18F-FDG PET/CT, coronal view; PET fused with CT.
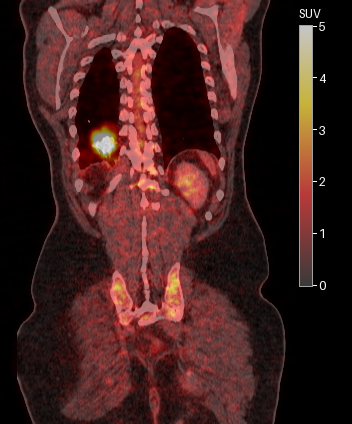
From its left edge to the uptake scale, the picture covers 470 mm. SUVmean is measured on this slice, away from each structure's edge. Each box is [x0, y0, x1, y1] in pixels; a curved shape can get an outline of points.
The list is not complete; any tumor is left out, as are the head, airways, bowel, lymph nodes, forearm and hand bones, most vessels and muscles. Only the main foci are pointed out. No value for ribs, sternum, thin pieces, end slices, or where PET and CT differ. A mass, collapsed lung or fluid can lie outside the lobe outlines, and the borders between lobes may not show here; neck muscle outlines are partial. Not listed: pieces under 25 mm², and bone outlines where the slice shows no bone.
The plane lies in the back part of the trunk.
[{"structure": "left kidney", "location": "[174, 161, 208, 207]", "uptake": "SUVmean 2.0"}, {"structure": "left lower lobe", "location": "[152, 30, 219, 166]", "uptake": "SUVmean 0.3"}, {"structure": "right lower lobe", "location": "[75, 66, 118, 166]", "uptake": "SUVmean 0.4"}, {"structure": "left upper lobe", "location": "[171, 28, 187, 37]"}, {"structure": "right upper lobe", "location": "[90, 49, 111, 68]"}, {"structure": "spleen", "location": "[199, 152, 215, 175]"}, {"structure": "left deep back muscles", "location": "[147, 193, 184, 301] and [141, 0, 158, 35]", "uptake": "SUVmean 0.9"}, {"structure": "right deep back muscles", "location": "[100, 178, 142, 305] and [115, 0, 134, 38] and [123, 167, 125, 172]", "uptake": "SUVmean 1.0"}, {"structure": "left gluteus maximus", "location": "[183, 285, 252, 423]", "uptake": "SUVmean 0.7"}, {"structure": "right gluteus maximus", "location": "[69, 285, 128, 417]", "uptake": "SUVmean 0.8"}, {"structure": "left gluteus medius", "location": "[181, 266, 195, 292]", "uptake": "SUVmean 0.9"}, {"structure": "left ilium", "location": "[164, 263, 183, 320]", "uptake": "SUVmean 2.5"}, {"structure": "right ilium", "location": "[110, 270, 131, 312]", "uptake": "SUVmean 2.2"}, {"structure": "sacrum", "location": "[118, 291, 175, 324]", "uptake": "SUVmean 1.7"}, {"structure": "left scapula", "location": "outline 212,4 217,6 216,23 220,44 225,49 228,43 233,56 236,79 234,97 231,95 229,83 221,67 215,24 207,14 202,14 196,10 209,8", "uptake": "SUVmean 1.0"}, {"structure": "right scapula", "location": "outline 49,8 55,9 61,27 67,36 74,32 78,36 79,32 83,34 85,28 87,28 84,34 85,37 72,38 65,49 58,79 58,108 56,108 57,69 66,41 65,36 54,22", "uptake": "SUVmean 0.7"}, {"structure": "vertebrae (parts of 17 levels)", "location": "[136, 0, 141, 8] and [136, 15, 140, 22] and [153, 21, 158, 27] and [134, 28, 141, 37] and [117, 32, 125, 42] and [127, 34, 154, 50] and [142, 49, 148, 57] and [122, 51, 134, 65] and [127, 62, 131, 74] and [141, 66, 145, 80] and [127, 81, 131, 93] and [140, 83, 146, 95] and [127, 98, 131, 106] and [141, 98, 148, 110] and [143, 113, 147, 121] and [129, 114, 132, 123] and [129, 126, 135, 149] and [146, 129, 150, 138] and [126, 143, 152, 170] and [150, 165, 156, 175] and [131, 169, 132, 177] and [138, 174, 153, 188] and [154, 182, 158, 192] and [161, 189, 168, 194] and [141, 193, 147, 207] and [155, 203, 158, 209] and [142, 216, 145, 235] and [142, 238, 147, 254] and [141, 257, 146, 271] and [143, 274, 147, 288]", "uptake": "SUVmean 1.5"}, {"structure": "right ribs", "location": "outline 112,34 114,38 110,38 105,42 98,42 91,48 88,48 88,45 92,39 102,38 103,36 111,36 and [112, 49, 120, 57] and [81, 56, 91, 65] and [116, 62, 124, 70] and [73, 73, 83, 82] and [120, 77, 125, 87] and [70, 90, 78, 98] and [120, 92, 125, 104] and [68, 107, 75, 117] and [119, 109, 127, 121] and [120, 124, 126, 136] and [70, 126, 75, 136] and [120, 146, 125, 155] and [72, 148, 78, 160] and [109, 174, 120, 190] and [75, 180, 81, 190] and [88, 203, 94, 215]"}, {"structure": "left ribs", "location": "[162, 21, 172, 27] and [181, 24, 194, 35] and [156, 36, 161, 42] and [198, 45, 205, 53] and [149, 49, 155, 57] and [201, 62, 209, 70] and [146, 64, 150, 72] and [206, 77, 213, 85] and [145, 77, 149, 89] and [207, 92, 215, 100] and [146, 92, 151, 102] and [149, 107, 153, 119] and [211, 109, 217, 119] and [151, 124, 156, 134] and [214, 131, 219, 143] and [154, 144, 159, 151] and [218, 158, 223, 170] and [158, 167, 162, 173] and [217, 191, 222, 200] and [206, 212, 210, 219]"}]
There is a focus of increased uptake in the right lung field, in or next to the right lower lobe (peak above SUV 5, the top of the scale), at [91, 128, 115, 155].